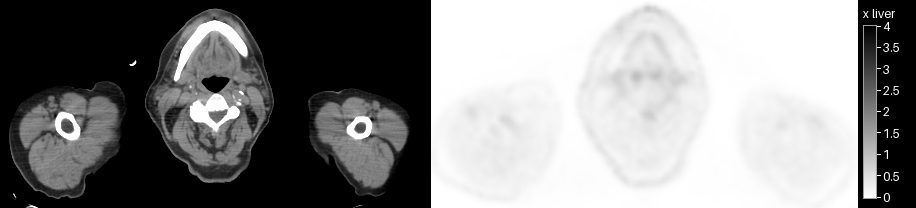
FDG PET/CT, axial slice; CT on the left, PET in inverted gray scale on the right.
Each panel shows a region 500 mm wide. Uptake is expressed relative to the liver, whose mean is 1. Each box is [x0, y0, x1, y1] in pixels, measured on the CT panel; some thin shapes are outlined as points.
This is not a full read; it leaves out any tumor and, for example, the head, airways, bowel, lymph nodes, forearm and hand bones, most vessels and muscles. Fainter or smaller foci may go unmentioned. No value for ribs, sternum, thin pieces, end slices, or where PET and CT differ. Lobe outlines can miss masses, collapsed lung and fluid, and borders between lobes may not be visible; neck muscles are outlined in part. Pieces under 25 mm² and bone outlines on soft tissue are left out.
Level of the middle cervical spine.
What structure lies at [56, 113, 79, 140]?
Right humerus, mean uptake 0.3 times the liver's.
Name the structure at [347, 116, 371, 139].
Left humerus, mean uptake 0.2 times the liver's.
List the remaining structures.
Cervical vertebrae (parts of two levels): [207, 94, 226, 110] and [192, 101, 198, 106] and [190, 104, 212, 122] and [228, 107, 237, 113] and [205, 112, 238, 130]; mean uptake 0.4 times the liver's